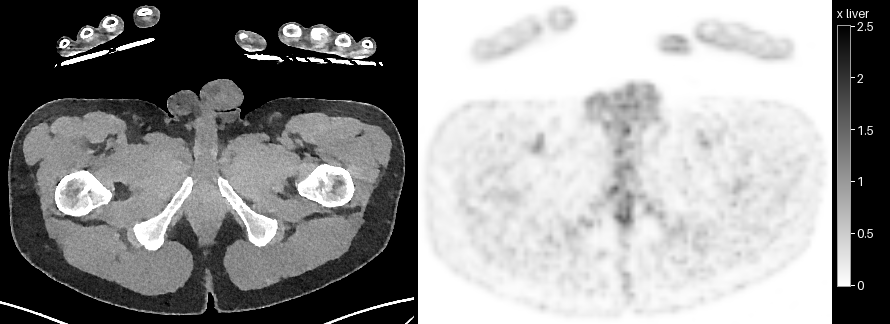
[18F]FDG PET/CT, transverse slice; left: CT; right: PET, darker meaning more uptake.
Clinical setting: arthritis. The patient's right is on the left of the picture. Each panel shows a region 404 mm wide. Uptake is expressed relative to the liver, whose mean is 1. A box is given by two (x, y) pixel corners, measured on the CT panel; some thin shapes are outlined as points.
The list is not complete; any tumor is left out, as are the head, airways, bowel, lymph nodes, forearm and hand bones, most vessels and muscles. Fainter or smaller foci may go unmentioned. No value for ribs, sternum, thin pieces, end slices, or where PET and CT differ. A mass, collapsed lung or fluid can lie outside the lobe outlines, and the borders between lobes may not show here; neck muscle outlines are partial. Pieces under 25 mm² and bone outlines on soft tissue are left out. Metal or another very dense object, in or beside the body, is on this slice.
Pelvis.
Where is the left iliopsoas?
At (303, 161)-(310, 168).
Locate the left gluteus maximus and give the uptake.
At (228, 216)-(357, 288); mean uptake 0.2 times the liver's.
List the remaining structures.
Right inferior pubic (ischiopubic) ramus and ischium: outline (189, 177) (191, 190) (169, 220) (163, 242) (155, 250) (147, 250) (136, 239) (135, 224) (161, 214) (185, 178); mean uptake 0.5 times the liver's
Left inferior pubic (ischiopubic) ramus and ischium: outline (218, 177) (226, 180) (241, 202) (253, 212) (277, 221) (277, 230) (266, 245) (250, 242) (244, 223) (219, 190); mean uptake 0.5 times the liver's
Right gluteus maximus: (49, 221)-(190, 291); mean uptake 0.2 times the liver's
Right iliopsoas: (98, 166)-(105, 177)
Left femur: (299, 163)-(353, 207); mean uptake 0.3 times the liver's
Right femur: (55, 169)-(111, 216); mean uptake 0.3 times the liver's